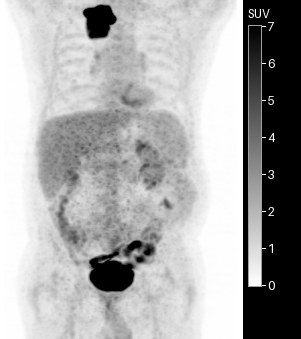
FDG PET of the trunk, maximum intensity projection, seen from the front, from the shoulders to the upper thighs; darker means more uptake.
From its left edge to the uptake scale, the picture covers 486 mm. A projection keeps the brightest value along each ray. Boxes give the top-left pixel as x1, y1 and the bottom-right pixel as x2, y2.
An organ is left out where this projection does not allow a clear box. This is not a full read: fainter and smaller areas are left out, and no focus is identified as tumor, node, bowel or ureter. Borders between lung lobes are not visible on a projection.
Visible uptake, head to foot:
Spleen: x1=135 y1=109 x2=190 y2=177; around SUV 2.2 as projected
Liver: x1=37 y1=109 x2=142 y2=206; around SUV 3.0 as projected
Left kidney: x1=131 y1=139 x2=167 y2=195; SUV up to 5.4 here
Right kidney: x1=50 y1=138 x2=88 y2=185; SUV up to 4.1 here
Bladder: x1=87 y1=250 x2=134 y2=293; peak above the display maximum of SUV 7
An area of increased uptake lies in the chest, right of the midline, covering x1=82 y1=4 x2=117 y2=39; peak above the display maximum of SUV 7.
Further areas of uptake project over the abdomen or pelvis at x1=121 y1=239 x2=154 y2=263, x1=57 y1=205 x2=64 y2=221, x1=67 y1=234 x2=78 y2=243, x1=68 y1=173 x2=78 y2=181, x1=163 y1=199 x2=170 y2=208 and x1=110 y1=245 x2=121 y2=252; brightest of these: peak above the display maximum of SUV 7.